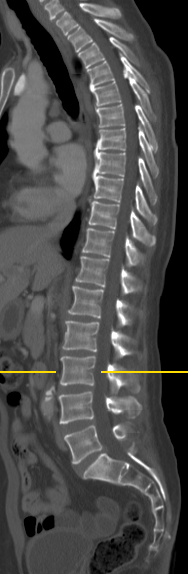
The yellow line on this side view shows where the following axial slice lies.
The slice is at L3.
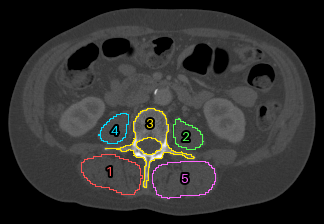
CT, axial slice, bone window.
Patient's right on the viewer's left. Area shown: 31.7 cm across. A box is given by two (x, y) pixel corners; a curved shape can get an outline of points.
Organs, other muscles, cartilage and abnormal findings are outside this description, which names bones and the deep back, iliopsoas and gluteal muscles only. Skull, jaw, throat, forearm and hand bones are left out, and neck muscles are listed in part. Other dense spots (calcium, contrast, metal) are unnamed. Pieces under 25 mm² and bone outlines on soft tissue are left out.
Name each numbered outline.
1: right paraspinal muscles
2: left psoas muscle
3: L3
4: right psoas muscle
5: left paraspinal muscles